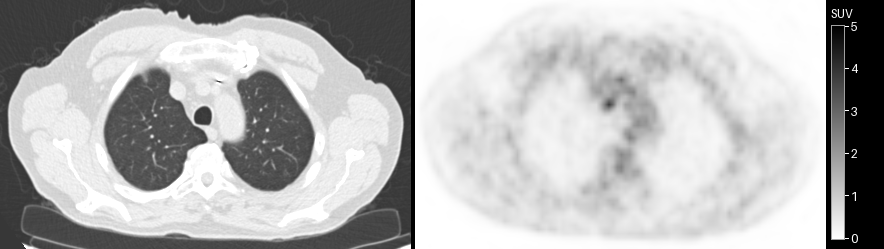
PET/CT with FDG, transverse slice (lung window); left: CT; right: PET, darker meaning more uptake.
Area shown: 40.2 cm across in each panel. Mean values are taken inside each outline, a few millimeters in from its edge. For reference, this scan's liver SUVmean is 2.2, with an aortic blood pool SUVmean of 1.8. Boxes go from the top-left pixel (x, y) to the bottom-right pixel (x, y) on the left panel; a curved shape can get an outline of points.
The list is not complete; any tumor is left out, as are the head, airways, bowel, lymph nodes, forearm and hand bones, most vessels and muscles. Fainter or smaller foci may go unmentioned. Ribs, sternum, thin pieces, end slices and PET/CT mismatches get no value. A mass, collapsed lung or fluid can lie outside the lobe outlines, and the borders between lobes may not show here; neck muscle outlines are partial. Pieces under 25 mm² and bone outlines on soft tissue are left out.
Chest.
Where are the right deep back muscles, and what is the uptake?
At (171, 193) to (202, 213); SUVmean about 1.1.
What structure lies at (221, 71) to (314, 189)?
Left upper lobe, SUVmean about 0.3, well below the liver.
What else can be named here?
Right upper lobe: (104, 68) to (206, 190); SUVmean about 0.4, well below the liver
Sternum: (180, 38) to (242, 66)
Right scapula: outline (55, 139) (69, 140) (71, 164) (79, 177) (97, 192) (122, 203) (128, 219) (116, 208) (105, 204) (90, 212) (77, 207) (88, 193) (69, 166) (66, 154) (54, 145); SUVmean about 0.8
Left scapula: outline (350, 149) (360, 150) (363, 155) (350, 163) (344, 181) (323, 202) (327, 216) (322, 219) (298, 217) (281, 225) (285, 215) (307, 208) (335, 190) (345, 173) (346, 153); SUVmean about 0.8
Aorta: (217, 97) to (242, 135)
Vertebrae (parts of two levels): (191, 145) to (219, 161) and outline (218, 156) (219, 175) (239, 190) (237, 195) (230, 190) (218, 189) (206, 198) (197, 190) (191, 190) (174, 198) (175, 191) (188, 182) (195, 171) (206, 165) (216, 165); SUVmean about 1.2
Left lower lobe: (263, 182) to (288, 190)
Left ribs: (283, 71) to (307, 107) and (315, 136) to (323, 153) and (222, 163) to (231, 177) and (303, 163) to (319, 187)
Right ribs: (109, 65) to (134, 101) and (97, 145) to (106, 170) and outline (187, 163) (191, 168) (190, 176) (163, 198) (135, 201) (115, 187) (125, 186) (140, 193) (162, 191) (182, 175)
Left deep back muscles: (212, 193) to (243, 213); SUVmean about 0.7